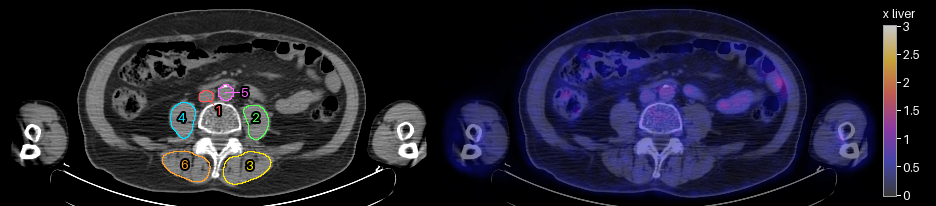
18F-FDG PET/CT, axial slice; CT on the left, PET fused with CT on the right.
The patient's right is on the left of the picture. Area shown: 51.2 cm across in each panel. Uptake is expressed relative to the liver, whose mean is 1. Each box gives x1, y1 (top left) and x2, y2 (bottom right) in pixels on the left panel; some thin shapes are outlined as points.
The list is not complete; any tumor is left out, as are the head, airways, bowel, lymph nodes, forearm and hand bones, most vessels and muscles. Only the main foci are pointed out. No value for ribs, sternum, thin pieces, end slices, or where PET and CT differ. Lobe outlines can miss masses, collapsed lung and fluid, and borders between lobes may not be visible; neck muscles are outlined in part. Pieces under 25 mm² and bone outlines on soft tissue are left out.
Abdomen.
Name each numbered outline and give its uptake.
1: inferior vena cava
2: left psoas, mean uptake 0.3 times the liver's
3: left deep back muscles, mean uptake 0.4 times the liver's
4: right psoas, mean uptake 0.4 times the liver's
5: aorta, mean uptake 0.8 times the liver's
6: right deep back muscles, mean uptake 0.4 times the liver's
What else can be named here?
Vertebrae (parts of two levels): x1=198 y1=102 x2=240 y2=133 and x1=193 y1=138 x2=209 y2=153 and x1=230 y1=139 x2=242 y2=151 and outline 208,143 217,153 220,153 229,143 236,148 235,152 227,154 221,160 216,177 212,176 214,159 210,154 200,151 201,147; mean uptake 0.7 times the liver's